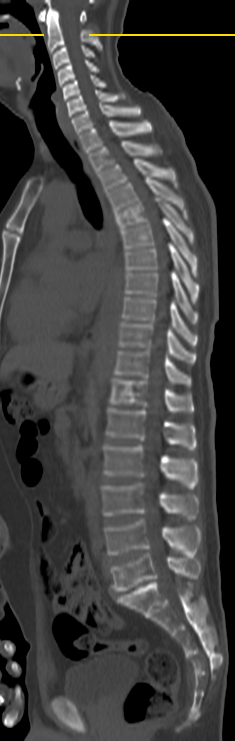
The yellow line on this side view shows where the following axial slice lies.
The line runs through the body of C2.
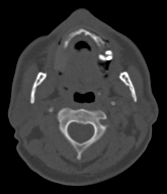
CT, axial slice, bone window.
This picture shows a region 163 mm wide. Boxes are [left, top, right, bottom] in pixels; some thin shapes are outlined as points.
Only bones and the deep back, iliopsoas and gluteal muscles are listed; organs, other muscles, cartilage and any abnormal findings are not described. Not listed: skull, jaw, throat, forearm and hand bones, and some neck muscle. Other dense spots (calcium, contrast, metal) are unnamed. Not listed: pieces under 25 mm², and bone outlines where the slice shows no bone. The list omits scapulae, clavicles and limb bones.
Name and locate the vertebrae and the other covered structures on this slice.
Structures:
C2 vertebra: [58, 108, 106, 158]